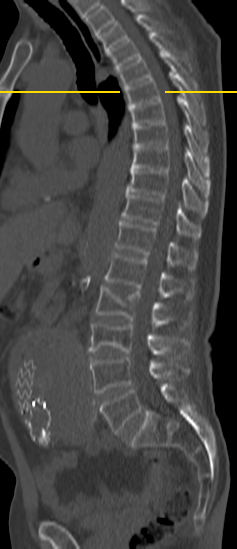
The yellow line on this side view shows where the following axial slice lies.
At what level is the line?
The line runs through the body of T6.
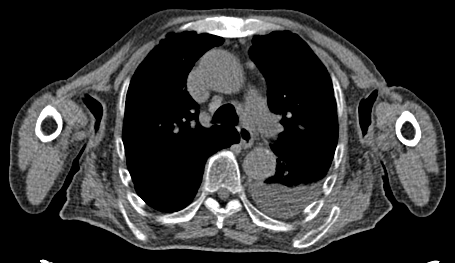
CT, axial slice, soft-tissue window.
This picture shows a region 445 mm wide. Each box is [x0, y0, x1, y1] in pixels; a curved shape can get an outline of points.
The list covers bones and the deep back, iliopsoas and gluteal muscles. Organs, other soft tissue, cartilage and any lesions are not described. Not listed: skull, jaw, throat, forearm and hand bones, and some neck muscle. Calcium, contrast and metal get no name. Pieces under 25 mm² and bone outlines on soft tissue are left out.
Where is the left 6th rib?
At [304, 201, 321, 219].
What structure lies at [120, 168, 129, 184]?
Right 5th rib.
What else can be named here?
Right 4th rib: [117, 139, 123, 158]
Left humerus: [396, 111, 420, 146]
Left scapula: outline 334,207 338,209 336,217 315,241 303,247 295,245 295,242 309,233 315,233 325,223
Left 4th rib: [334, 145, 342, 165]
Left 7th rib: outline 241,190 257,210 274,221 284,223 287,227 275,229 256,223 241,197
Right 6th rib: [129, 194, 144, 213]
Right deep back muscles: [190, 212, 215, 228]
Left 3rd rib: [334, 78, 341, 111]
Right 7th rib: outline 203,188 207,192 189,218 173,222 166,222 162,219 193,204 201,195
Left deep back muscles: [227, 215, 255, 234]
Part of T7: [207, 198, 217, 205] and [228, 200, 238, 205]
Right 3rd rib: [120, 80, 127, 114]
Sternum: [210, 18, 251, 36]
Left 5th rib: [323, 176, 334, 194]
T6 vertebra: [205, 152, 240, 193] and [205, 201, 241, 220]
Right humerus: [35, 106, 61, 142]